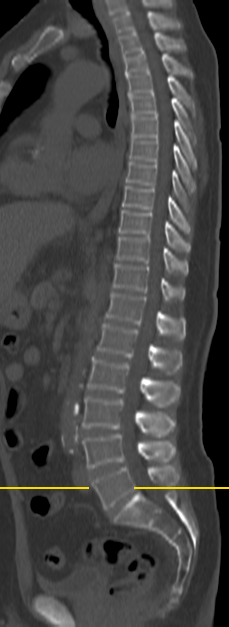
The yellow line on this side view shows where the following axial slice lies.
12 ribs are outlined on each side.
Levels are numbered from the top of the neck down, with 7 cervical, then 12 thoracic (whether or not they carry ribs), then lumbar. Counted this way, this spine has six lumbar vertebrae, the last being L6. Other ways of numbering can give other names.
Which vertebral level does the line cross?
Level: L6.
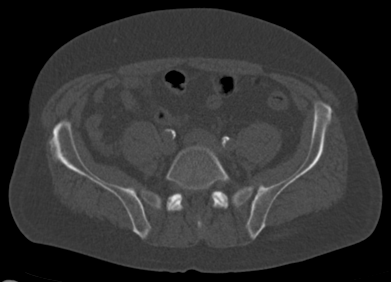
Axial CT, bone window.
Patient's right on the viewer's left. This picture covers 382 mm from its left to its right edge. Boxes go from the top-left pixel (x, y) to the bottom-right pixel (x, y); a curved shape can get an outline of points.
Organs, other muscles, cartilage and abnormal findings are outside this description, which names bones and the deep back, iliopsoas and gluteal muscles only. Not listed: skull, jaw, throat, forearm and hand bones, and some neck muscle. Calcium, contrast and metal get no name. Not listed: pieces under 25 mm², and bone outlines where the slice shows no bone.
Anatomy:
L6 vertebra: (166, 147) to (228, 189) and (172, 201) to (182, 209) and (213, 199) to (222, 207)
Left ilium: outline (317, 101) (325, 102) (331, 108) (319, 160) (275, 196) (266, 213) (265, 226) (250, 238) (246, 224) (260, 185) (269, 187) (283, 181) (306, 160) (312, 141) (313, 105)
Right ilium: outline (63, 119) (71, 122) (75, 149) (93, 173) (119, 187) (134, 188) (151, 227) (145, 238) (133, 230) (123, 202) (114, 193) (69, 169) (56, 158) (49, 142) (53, 127)
Sacrum: (232, 185) to (252, 207) and (141, 190) to (162, 209) and (215, 191) to (226, 203) and (167, 194) to (180, 203)
Left deep back muscles: (207, 213) to (243, 246)
Right deep back muscles: (155, 213) to (194, 246)
Left gluteus medius: (270, 130) to (345, 224)
Right gluteus medius: (50, 165) to (128, 226)
Left psoas: (235, 124) to (279, 164)
Left iliacus: outline (307, 114) (311, 114) (311, 141) (303, 163) (282, 178) (269, 183) (261, 180) (264, 171) (280, 164) (297, 147)
Right psoas: (123, 124) to (160, 167)
Right iliacus: outline (79, 144) (86, 148) (93, 161) (117, 168) (134, 181) (123, 184) (99, 175) (84, 160) (79, 152)